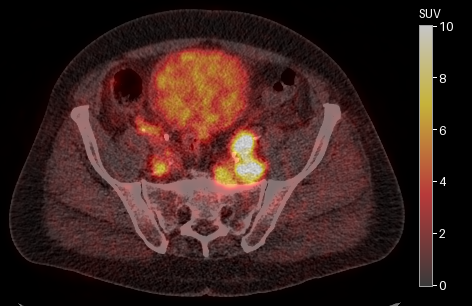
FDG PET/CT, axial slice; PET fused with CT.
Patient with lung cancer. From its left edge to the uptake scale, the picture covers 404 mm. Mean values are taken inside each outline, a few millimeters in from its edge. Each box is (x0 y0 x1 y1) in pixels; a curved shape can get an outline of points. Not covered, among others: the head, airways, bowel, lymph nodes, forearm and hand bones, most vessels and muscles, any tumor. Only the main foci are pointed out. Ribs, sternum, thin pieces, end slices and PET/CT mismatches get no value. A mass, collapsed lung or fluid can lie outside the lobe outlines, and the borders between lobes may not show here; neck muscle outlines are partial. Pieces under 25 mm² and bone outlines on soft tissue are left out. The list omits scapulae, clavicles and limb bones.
The slice passes through the pelvis.
Left iliac artery: (247 127 261 138). Right iliac artery (141 126 163 143): no mean, as the focus overlaps it. Left iliac vein at (239 139 258 172). Right iliac vein (153 141 167 171): no mean, as the focus overlaps it. Left paraspinal muscles (213 239 238 257): mean SUV 0.6. Right paraspinal muscles, (170 236 198 257), mean SUV 0.7. Left gluteus maximus, (262 202 369 260), mean SUV 0.9. Right gluteus maximus, (44 201 144 260), mean SUV 0.9. The left gluteus medius is at (282 130 366 222), mean SUV 1.2. Right gluteus medius (45 136 127 225): mean SUV 1.0. Left gluteus minimus at (321 127 341 166). The right gluteus minimus is at outline 71,126 75,127 83,142 84,152 93,174 82,165 77,157 70,134. Left iliopsoas muscle, (259 109 324 177), mean SUV 0.9. Right iliopsoas muscle (93 122 146 180): mean SUV 0.9. Left pelvic bone, outline 328,103 339,106 340,116 334,123 322,159 293,189 264,243 245,251 241,241 251,231 265,202 269,181 288,180 308,162 320,136 324,106, mean SUV 1.1. Right pelvic bone outline 82,105 87,106 88,125 102,165 123,183 138,181 139,196 167,241 164,253 157,253 146,245 119,194 97,173 89,160 79,126 71,117 71,111: mean SUV 1.1. Sacrum (142 171 265 254): mean SUV 1.4.
Focal uptake at the edge of the right iliac vein, at (152 157 168 176): SUV up to 7.3 here. There is a focus of increased uptake at the edge of the right iliac artery (SUV up to 5.9 here), at (138 119 160 135).
There is also increased uptake at (156 52 242 140) and (214 129 266 187) (brightest of these: peak above the display maximum of SUV 10).